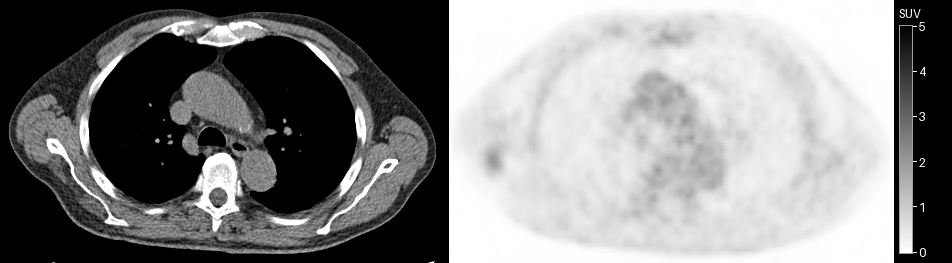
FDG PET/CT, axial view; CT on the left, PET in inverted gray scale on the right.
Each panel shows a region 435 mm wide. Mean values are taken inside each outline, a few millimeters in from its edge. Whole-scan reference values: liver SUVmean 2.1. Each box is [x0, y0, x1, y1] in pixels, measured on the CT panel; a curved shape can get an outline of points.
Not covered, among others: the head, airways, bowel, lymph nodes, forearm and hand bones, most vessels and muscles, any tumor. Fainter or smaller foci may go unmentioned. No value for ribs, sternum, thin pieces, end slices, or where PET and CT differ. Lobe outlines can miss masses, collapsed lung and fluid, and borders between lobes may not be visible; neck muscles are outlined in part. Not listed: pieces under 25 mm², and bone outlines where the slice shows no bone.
Thoracic level.
| Structure | Location | Uptake |
|---|---|---|
| lower lobe of the left lung | [251, 168, 340, 213] | mean SUV 0.4, well below the liver |
| upper lobe of the left lung | [224, 37, 355, 179] | mean SUV 0.5, well below the liver |
| upper lobe of the right lung | [90, 34, 214, 202] | mean SUV 0.5, well below the liver |
| aorta | [184, 72, 249, 130] and [241, 149, 277, 191] | mean SUV 1.5, below the liver |
| left paraspinal muscles | [222, 214, 260, 234] | mean SUV 0.7 |
| right paraspinal muscles | [173, 209, 210, 233] | mean SUV 0.8 |
| left scapula | outline 386,159 396,160 393,168 378,175 354,205 336,215 326,233 318,233 317,231 335,214 354,201 | - |
| right scapula | outline 48,139 55,139 62,145 76,178 102,200 113,217 125,221 126,224 105,221 108,212 103,203 78,183 72,175 69,163 62,155 50,151 | - |
| sternum | [198, 25, 240, 46] | - |
| vertebrae (parts of two levels) | [210, 154, 232, 162] and [185, 161, 238, 217] and [213, 219, 221, 231] | mean SUV 1.2 |
| right ribs | [161, 26, 174, 31] and [90, 57, 120, 94] and [81, 118, 87, 156] and [93, 169, 117, 197] and [195, 177, 201, 191] | - |
| left ribs | [307, 43, 340, 77] and [356, 109, 364, 144] and [339, 161, 360, 196] and [237, 184, 242, 196] and [275, 218, 303, 224] | - |